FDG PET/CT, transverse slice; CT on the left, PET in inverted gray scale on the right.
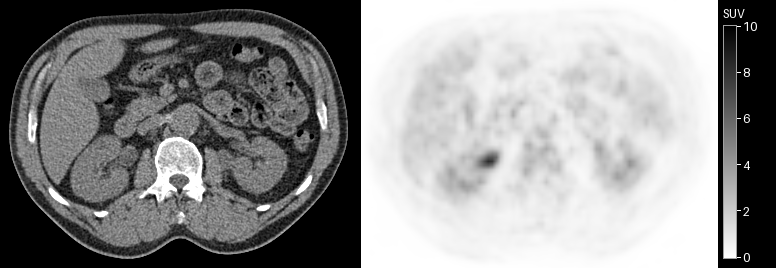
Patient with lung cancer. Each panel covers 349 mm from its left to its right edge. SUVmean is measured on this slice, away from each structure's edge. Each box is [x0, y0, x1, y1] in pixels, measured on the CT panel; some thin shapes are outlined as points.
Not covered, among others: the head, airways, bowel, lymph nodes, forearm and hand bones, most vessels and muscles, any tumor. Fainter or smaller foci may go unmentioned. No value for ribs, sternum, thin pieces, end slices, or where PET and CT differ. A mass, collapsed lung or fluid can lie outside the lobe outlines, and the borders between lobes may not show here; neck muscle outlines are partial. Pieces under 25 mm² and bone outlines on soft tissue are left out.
Abdomen.
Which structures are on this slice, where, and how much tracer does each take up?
[{"structure": "gallbladder", "location": "[78, 78, 108, 100]", "uptake": "SUVmean about 1.6, similar to the liver"}, {"structure": "left kidney", "location": "[232, 136, 287, 192]", "uptake": "SUVmean about 2.5, above the liver"}, {"structure": "right kidney", "location": "[71, 136, 128, 200]", "uptake": "SUVmean about 2.4, above the liver"}, {"structure": "liver", "location": "[40, 39, 124, 183] and [141, 39, 176, 52]", "uptake": "SUVmean about 1.7"}, {"structure": "pancreas", "location": "[128, 95, 165, 117]", "uptake": "SUVmean about 1.8, similar to the liver"}, {"structure": "stomach", "location": "[129, 58, 164, 81]", "uptake": "SUVmean about 1.6, similar to the liver"}, {"structure": "aorta", "location": "[171, 105, 199, 134]", "uptake": "SUVmean about 1.4, below the liver"}, {"structure": "inferior vena cava", "location": "[138, 116, 157, 134]"}, {"structure": "left deep back muscles", "location": "[188, 195, 256, 238]", "uptake": "SUVmean about 0.5"}, {"structure": "right deep back muscles", "location": "[98, 199, 174, 241]", "uptake": "SUVmean about 0.6"}, {"structure": "left psoas", "location": "[205, 149, 220, 183]", "uptake": "SUVmean about 0.6"}, {"structure": "right psoas", "location": "[137, 152, 151, 184]", "uptake": "SUVmean about 0.7"}, {"structure": "vertebra", "location": "[140, 138, 205, 200]", "uptake": "SUVmean about 2.1"}, {"structure": "right ribs", "location": "[29, 121, 36, 140] and [49, 189, 67, 203] and [94, 212, 107, 215]"}, {"structure": "left ribs", "location": "[317, 104, 325, 128] and [297, 175, 311, 192] and [257, 206, 270, 209]"}]
Increased uptake in or close to the right kidney lies at [116, 152, 137, 168]; peak SUV 8.3 in this picture.